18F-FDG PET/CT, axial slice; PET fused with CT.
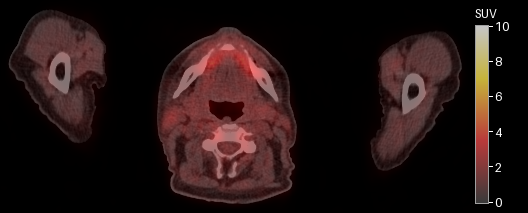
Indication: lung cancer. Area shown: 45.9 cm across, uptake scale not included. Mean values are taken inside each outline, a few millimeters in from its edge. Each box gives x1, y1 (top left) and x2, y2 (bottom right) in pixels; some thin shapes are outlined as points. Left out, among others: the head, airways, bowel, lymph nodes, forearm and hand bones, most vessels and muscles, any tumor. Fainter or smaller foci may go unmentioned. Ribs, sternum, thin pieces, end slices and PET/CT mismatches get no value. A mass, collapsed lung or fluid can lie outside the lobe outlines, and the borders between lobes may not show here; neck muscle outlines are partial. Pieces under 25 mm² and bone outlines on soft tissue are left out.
Level of the upper cervical spine.
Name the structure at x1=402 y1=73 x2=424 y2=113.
Left humerus, SUVmean 0.5.
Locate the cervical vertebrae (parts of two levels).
At x1=223 y1=124 x2=234 y2=127 and x1=203 y1=127 x2=254 y2=155 and x1=214 y1=153 x2=222 y2=177 and x1=228 y1=164 x2=236 y2=177.
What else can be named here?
Right humerus: x1=49 y1=51 x2=69 y2=93; SUVmean 0.7